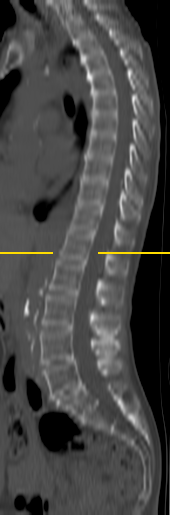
Sagittal CT along the spine; the yellow line, broken over the vertebra, marks the level of the next picture.
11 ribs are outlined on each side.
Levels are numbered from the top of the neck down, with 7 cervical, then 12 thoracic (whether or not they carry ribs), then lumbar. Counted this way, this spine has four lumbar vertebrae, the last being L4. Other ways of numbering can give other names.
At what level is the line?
The line runs through the body of T12.
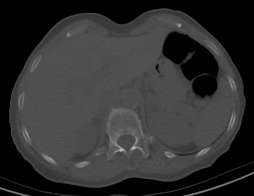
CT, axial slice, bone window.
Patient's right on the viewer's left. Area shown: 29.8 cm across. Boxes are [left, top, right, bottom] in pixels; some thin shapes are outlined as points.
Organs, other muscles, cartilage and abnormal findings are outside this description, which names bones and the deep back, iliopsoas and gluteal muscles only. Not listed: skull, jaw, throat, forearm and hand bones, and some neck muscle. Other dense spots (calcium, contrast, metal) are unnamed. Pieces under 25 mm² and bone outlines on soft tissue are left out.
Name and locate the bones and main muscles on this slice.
Labeled structures:
- T12 vertebra: [107, 109, 148, 158]
- Left 7th rib: [207, 42, 218, 53]
- Left 8th rib: [228, 77, 235, 90]
- Left 9th rib: [228, 113, 235, 129]
- Left 10th rib: [196, 147, 209, 156]
- Left 11th rib: [165, 152, 174, 156]
- Right 7th rib: [31, 56, 40, 71]
- Right 8th rib: [19, 92, 23, 109]
- Right 9th rib: [23, 128, 30, 143]
- Right 10th rib: [42, 154, 54, 163]
- Right 11th rib: [75, 162, 88, 166]
- Left deep back muscles: [134, 153, 184, 172]
- Right deep back muscles: [76, 157, 125, 177]